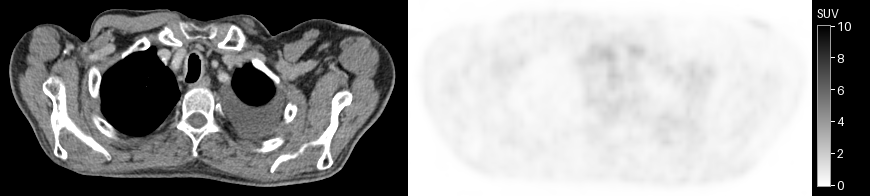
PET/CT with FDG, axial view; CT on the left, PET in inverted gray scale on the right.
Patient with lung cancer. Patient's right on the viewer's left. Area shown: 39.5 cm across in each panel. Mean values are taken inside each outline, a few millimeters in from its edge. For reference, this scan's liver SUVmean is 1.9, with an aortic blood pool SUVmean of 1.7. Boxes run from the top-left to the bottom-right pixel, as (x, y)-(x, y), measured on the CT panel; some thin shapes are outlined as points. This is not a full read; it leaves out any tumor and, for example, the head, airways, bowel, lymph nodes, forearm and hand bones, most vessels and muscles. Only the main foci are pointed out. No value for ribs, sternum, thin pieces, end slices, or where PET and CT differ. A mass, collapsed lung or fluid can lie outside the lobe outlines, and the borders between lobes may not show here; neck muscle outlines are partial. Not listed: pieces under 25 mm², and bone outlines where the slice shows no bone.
Chest.
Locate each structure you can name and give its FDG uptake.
Left upper lobe, (233, 67)-(273, 105), SUVmean about 0.5, well below the liver. The right upper lobe is at (102, 48)-(179, 135), SUVmean about 0.3, well below the liver. Left deep back muscles (202, 134)-(232, 161): SUVmean about 0.6. The right deep back muscles are at (157, 133)-(190, 158), SUVmean about 0.5. Left clavicle, (218, 27)-(244, 49), SUVmean about 0.9. Right clavicle (159, 28)-(181, 45): SUVmean about 0.7. Left scapula, outline (344, 91) (351, 94) (351, 101) (338, 114) (338, 124) (329, 143) (331, 164) (318, 168) (320, 151) (310, 151) (295, 156) (296, 160) (282, 162) (272, 171) (280, 156) (322, 135) (330, 123) (332, 100), SUVmean about 0.6. Right scapula, outline (50, 78) (57, 79) (64, 88) (69, 119) (84, 136) (103, 148) (106, 155) (66, 131) (59, 138) (66, 157) (55, 154) (56, 140) (51, 123) (53, 103) (43, 90) (44, 83), SUVmean about 0.5. Sternum: (175, 23)-(193, 37) and (209, 27)-(218, 38). The vertebra is at outline (194, 90) (207, 91) (212, 96) (213, 121) (219, 127) (219, 130) (206, 132) (199, 139) (196, 155) (193, 139) (174, 126) (183, 119) (183, 99), SUVmean about 1.2. Right ribs: (122, 39)-(148, 58) and (89, 70)-(99, 96) and (94, 117)-(115, 136). The left ribs are at (253, 60)-(278, 82) and (285, 105)-(296, 121) and (257, 139)-(281, 152).